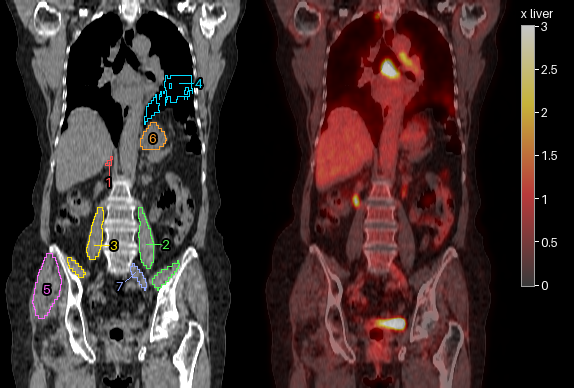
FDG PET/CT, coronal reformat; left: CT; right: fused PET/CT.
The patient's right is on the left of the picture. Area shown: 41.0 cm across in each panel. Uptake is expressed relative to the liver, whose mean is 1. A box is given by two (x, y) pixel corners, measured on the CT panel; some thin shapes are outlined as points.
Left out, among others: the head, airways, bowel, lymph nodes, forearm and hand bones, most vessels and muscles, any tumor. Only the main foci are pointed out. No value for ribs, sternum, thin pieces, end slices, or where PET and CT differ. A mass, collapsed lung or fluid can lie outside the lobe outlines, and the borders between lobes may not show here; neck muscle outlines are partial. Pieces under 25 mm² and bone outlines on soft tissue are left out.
The plane lies in the middle of the trunk.
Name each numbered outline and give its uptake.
1: right adrenal gland
2: left iliopsoas, mean uptake 0.3 times the liver's
3: right psoas and iliacus, mean uptake 0.3 times the liver's
4: left lower lobe
5: right gluteus medius, mean uptake 0.3 times the liver's
6: stomach, mean uptake 0.8 times the liver's
7: left iliac vein, mean uptake 0.9 times the liver's
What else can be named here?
Left adrenal gland: (139, 160)-(149, 168)
Urinary bladder: (130, 322)-(141, 328)
Liver: (56, 106)-(112, 190); here 1.1 times the whole liver's mean
Right lower lobe: outline (105, 91) (109, 91) (111, 99) (115, 103) (119, 103) (120, 106) (122, 124) (116, 143) (113, 143) (110, 137) (110, 131) (103, 116) (96, 109) (90, 109) (89, 105) (75, 105) (74, 109) (66, 116) (66, 127) (63, 127) (62, 130) (67, 106) (76, 103) (80, 97) (88, 97) (89, 94) (95, 94) (98, 97) (99, 94) (104, 94); mean uptake 0.6 times the liver's
Right middle lobe: (67, 75)-(100, 105) and (102, 88)-(105, 93); mean uptake 0.3 times the liver's
Left upper lobe: (137, 13)-(192, 74); mean uptake 0.3 times the liver's
Right upper lobe: (67, 13)-(122, 80); mean uptake 0.3 times the liver's away from the focus
Pancreas: (148, 147)-(171, 162); mean uptake 0.5 times the liver's
Left atrium: (116, 88)-(135, 102); mean uptake 0.8 times the liver's
Aorta: (119, 94)-(145, 174) and (133, 34)-(150, 58); mean uptake 0.9 times the liver's outside the focus
Right iliac vein: (98, 272)-(101, 277)
Pulmonary artery: outline (147, 63) (155, 63) (155, 65) (158, 66) (159, 69) (161, 69) (161, 71) (163, 72) (162, 80) (159, 80) (155, 69) (152, 68) (151, 65) (147, 65) and (102, 72)-(114, 80)
Left gluteus medius: (184, 260)-(206, 318); mean uptake 0.3 times the liver's
Left gluteus minimus: (175, 275)-(187, 318)
Right gluteus minimus: (61, 288)-(66, 312)
Left ilium and acetabulum: outline (189, 247) (193, 247) (196, 256) (189, 260) (177, 278) (174, 291) (177, 318) (166, 325) (166, 337) (161, 337) (160, 340) (150, 340) (151, 325) (160, 288) (165, 282) (169, 282) (170, 278) (178, 271) (184, 259) (184, 253); mean uptake 0.3 times the liver's
Left inferior pubic (ischiopubic) ramus and ischium: (138, 347)-(145, 362)
Right ilium, acetabulum and ischium: outline (52, 244) (55, 244) (62, 253) (69, 271) (77, 275) (81, 288) (79, 309) (84, 325) (85, 340) (90, 349) (93, 350) (94, 362) (88, 362) (80, 353) (75, 353) (75, 350) (72, 349) (69, 332) (65, 324) (69, 285) (67, 275) (56, 253) (50, 252) (49, 247); mean uptake 0.4 times the liver's
Left clavicle: (178, 3)-(188, 12)
Right clavicle: (80, 9)-(86, 15)
Left femur: (173, 322)-(202, 387) and (162, 319)-(176, 331); mean uptake 0.2 times the liver's
Left humerus: (202, 3)-(225, 27); mean uptake 0.1 times the liver's
Right humerus: (34, 3)-(60, 37); mean uptake 0.2 times the liver's
Left scapula: (200, 19)-(213, 37) and (189, 6)-(194, 12); mean uptake 0.2 times the liver's
Vertebrae (parts of six levels): (122, 0)-(139, 8) and (122, 9)-(136, 18) and (108, 181)-(132, 199) and (105, 207)-(135, 224) and (104, 228)-(135, 246) and (105, 250)-(134, 271); mean uptake 0.7 times the liver's
Right ribs: (92, 13)-(101, 21) and (75, 31)-(79, 40) and (67, 47)-(68, 52) and (64, 63)-(66, 68) and (63, 78)-(65, 83) and (63, 91)-(66, 99) and (62, 103)-(65, 112) and (60, 119)-(63, 127) and (55, 138)-(57, 146) and (51, 163)-(53, 171)
Left ribs: (158, 9)-(166, 18) and (178, 28)-(183, 33) and (189, 44)-(191, 49) and (192, 56)-(195, 62) and (193, 69)-(196, 77) and (194, 84)-(197, 93) and (194, 100)-(196, 109) and (197, 119)-(200, 127) and (203, 144)-(204, 152) and (203, 172)-(205, 180)
On PET there is increased uptake at (118, 319)-(145, 328), in or next to the urinary bladder (peak above 3 times the liver's mean, the top of the scale).
Focal uptake in the chest, near the midline, at (120, 59)-(138, 77): peak above 3 times the liver's mean, the top of the scale. Focal uptake at the edge of the aorta, at (141, 53)-(147, 62): peak uptake 2.2 times the liver's mean. Focal uptake at the edge of the right upper lobe, at (115, 13)-(119, 18): peak uptake 1.7 times the liver's mean.
There is also increased uptake at (94, 197)-(98, 206) (peak above 3 times the liver's mean, the top of the scale).